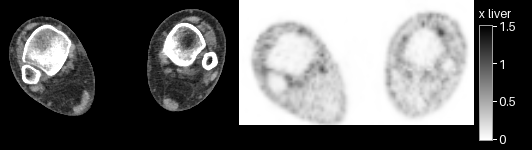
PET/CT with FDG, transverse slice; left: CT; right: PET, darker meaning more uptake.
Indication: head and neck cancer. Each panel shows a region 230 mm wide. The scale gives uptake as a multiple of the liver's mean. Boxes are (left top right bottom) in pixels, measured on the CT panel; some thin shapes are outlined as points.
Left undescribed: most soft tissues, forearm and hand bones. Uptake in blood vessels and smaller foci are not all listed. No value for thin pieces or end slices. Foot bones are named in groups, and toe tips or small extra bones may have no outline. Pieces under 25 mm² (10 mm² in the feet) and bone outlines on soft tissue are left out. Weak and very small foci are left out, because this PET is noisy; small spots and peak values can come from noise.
The slice passes through the lower legs.
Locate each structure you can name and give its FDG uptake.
On this slice:
- Left fibula: (201 52 217 70); about 0.2 x liver
- Right fibula: (21 64 40 84); about 0.4 x liver
- Left tibia: (162 23 205 67); about 0.1 x liver
- Right tibia: (22 25 70 75); about 0.1 x liver